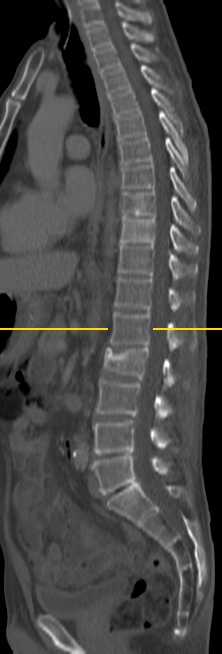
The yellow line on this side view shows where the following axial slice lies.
The line runs through the body of L1.
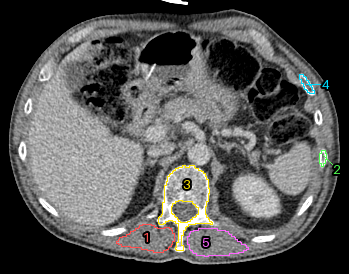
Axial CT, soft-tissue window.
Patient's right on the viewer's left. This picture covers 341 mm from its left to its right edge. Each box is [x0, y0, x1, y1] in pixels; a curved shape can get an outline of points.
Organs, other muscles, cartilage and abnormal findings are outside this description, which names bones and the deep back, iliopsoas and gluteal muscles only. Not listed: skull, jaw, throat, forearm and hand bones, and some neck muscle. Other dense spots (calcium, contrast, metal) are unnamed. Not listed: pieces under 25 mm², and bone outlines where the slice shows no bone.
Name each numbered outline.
1: right paraspinal muscles
2: left rib 10
3: L1
4: left rib 8
5: left paraspinal muscles
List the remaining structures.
Left rib 9: [315, 110, 322, 123]
Left rib 11: [299, 196, 311, 213]
Left rib 12: [253, 236, 274, 241]
Right rib 8: [39, 71, 44, 79]
Right rib 9: [25, 99, 31, 112]
Right rib 10: [19, 142, 24, 158]
Right rib 11: [39, 199, 57, 215]
Right rib 12: [102, 228, 123, 235]